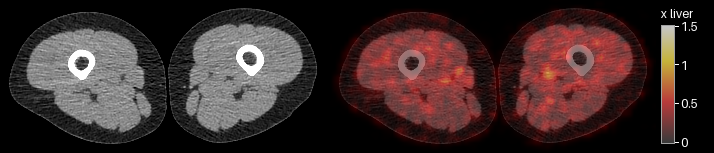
18F-FDG PET/CT, axial view; left: CT; right: fused PET/CT.
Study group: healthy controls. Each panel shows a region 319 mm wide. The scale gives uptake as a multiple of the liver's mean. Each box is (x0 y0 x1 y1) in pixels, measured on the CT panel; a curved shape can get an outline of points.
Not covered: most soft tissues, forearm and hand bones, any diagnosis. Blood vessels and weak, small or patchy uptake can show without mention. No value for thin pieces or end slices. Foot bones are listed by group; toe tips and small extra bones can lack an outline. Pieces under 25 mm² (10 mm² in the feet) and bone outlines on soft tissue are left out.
The slice passes through the thighs.
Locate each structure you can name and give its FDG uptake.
Left femur (236 44 263 75): about 0.1 x liver. Right femur, (68 49 95 79), about 0.1 x liver.